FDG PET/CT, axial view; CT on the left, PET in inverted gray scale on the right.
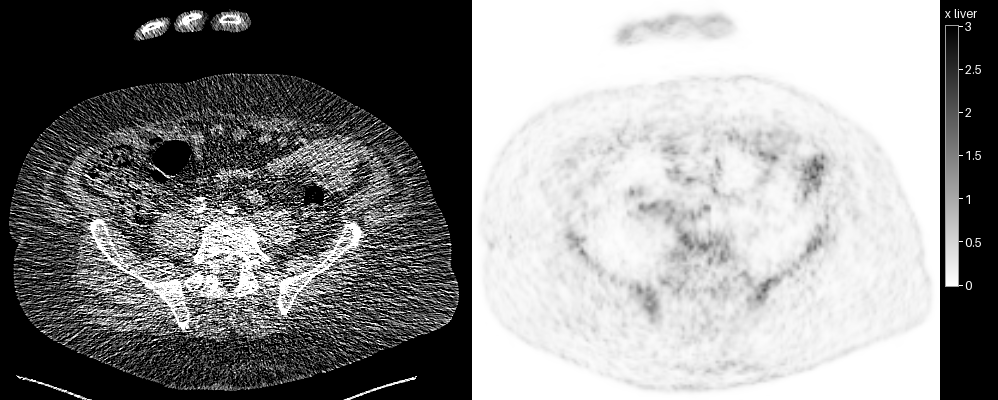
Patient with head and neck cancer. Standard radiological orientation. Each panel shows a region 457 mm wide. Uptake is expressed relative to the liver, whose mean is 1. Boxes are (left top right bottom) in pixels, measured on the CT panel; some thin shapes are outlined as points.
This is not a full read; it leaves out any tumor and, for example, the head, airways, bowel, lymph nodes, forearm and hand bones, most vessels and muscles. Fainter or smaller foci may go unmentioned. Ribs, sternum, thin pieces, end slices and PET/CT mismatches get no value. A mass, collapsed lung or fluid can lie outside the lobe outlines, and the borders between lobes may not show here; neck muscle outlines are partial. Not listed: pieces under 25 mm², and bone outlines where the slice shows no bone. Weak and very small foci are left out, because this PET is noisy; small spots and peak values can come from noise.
Pelvis.
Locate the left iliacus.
At (327 230 339 247).
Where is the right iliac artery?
At (189 196 206 213).
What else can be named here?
Right deep back muscles: (193 299 226 337); mean uptake 0.3 times the liver's
Right ilium: outline 97,219 105,223 116,251 129,265 156,281 175,281 180,285 189,312 186,327 182,328 176,322 170,307 158,294 114,265 97,248 90,232 90,223; mean uptake 0.9 times the liver's
Left common iliac vein: (207 208 223 217)
Left gluteus medius: (297 253 359 306); mean uptake 0.2 times the liver's
Right psoas: (155 214 195 253); mean uptake 0.2 times the liver's
Sacrum: (184 273 219 290) and (265 276 272 282)
Left deep back muscles: (238 296 277 335); mean uptake 0.3 times the liver's
Left iliopsoas: (289 256 314 270)
Left psoas: (257 210 294 246); mean uptake 0.2 times the liver's
Left ilium: outline 352,222 362,235 358,245 310,280 283,314 278,305 280,282 314,268 336,245 344,226; mean uptake 1.0 times the liver's
Right common iliac vein: (193 213 209 226)
Right gluteus maximus: (87 305 145 329); mean uptake 0.2 times the liver's
Right gluteus medius: (75 244 169 317); mean uptake 0.3 times the liver's
Right iliacus: outline 113,233 125,239 139,261 162,259 171,264 174,268 171,277 146,275 127,263 113,243; mean uptake 0.2 times the liver's
Vertebra: (194 224 268 269) and (206 272 213 280) and (236 279 251 296) and (209 287 220 297); mean uptake 1.0 times the liver's
Left common iliac artery: (224 201 236 213)